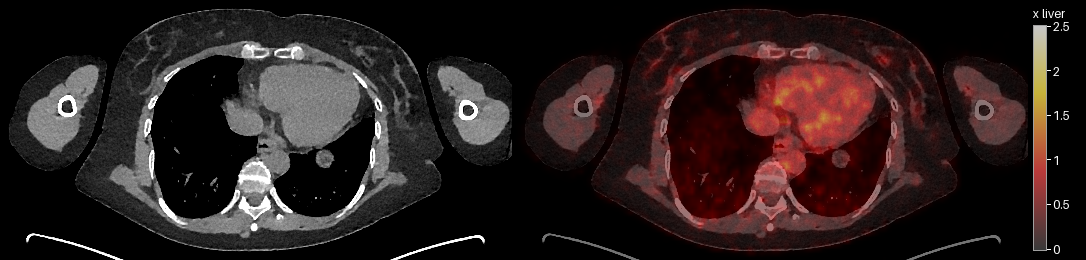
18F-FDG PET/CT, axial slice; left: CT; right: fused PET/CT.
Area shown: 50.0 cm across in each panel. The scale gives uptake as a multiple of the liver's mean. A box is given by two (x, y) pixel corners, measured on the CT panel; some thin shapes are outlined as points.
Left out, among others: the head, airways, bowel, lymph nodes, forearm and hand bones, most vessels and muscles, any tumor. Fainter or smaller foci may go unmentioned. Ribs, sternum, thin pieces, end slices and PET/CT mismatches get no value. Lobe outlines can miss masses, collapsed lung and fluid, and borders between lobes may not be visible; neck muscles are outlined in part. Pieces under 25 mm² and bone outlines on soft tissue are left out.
Level of the lung bases and upper abdomen.
Liver at (222, 94)-(248, 113) and (190, 125)-(205, 147). The lower lobe of the left lung is at (275, 150)-(370, 216). The lower lobe of the right lung is at (150, 107)-(257, 218). Middle lobe of the right lung: (155, 56)-(241, 112). Upper lobe of the left lung at (333, 117)-(375, 150). The heart muscle is at outline (332, 74) (348, 75) (356, 81) (359, 91) (356, 108) (344, 127) (330, 139) (314, 145) (297, 145) (284, 133) (284, 112) (315, 83), about 0.7 x liver. Left ventricle, (295, 80)-(353, 134), about 0.9 x liver. Right ventricle (260, 64)-(333, 111): about 0.9 x liver. Aorta (267, 150)-(289, 173): about 0.8 x liver. IVC, (229, 108)-(263, 135), about 0.8 x liver. Left paraspinal muscles (260, 212)-(302, 230): about 0.3 x liver. Right paraspinal muscles (214, 212)-(250, 231): about 0.3 x liver. Left humerus, (459, 99)-(478, 119), about 0.1 x liver. Right humerus (57, 94)-(76, 116): about 0.1 x liver. Sternum: (249, 46)-(292, 57). The vertebrae (parts of three levels) are at (238, 162)-(271, 205) and (239, 205)-(269, 219) and (252, 223)-(257, 230), about 0.6 x liver. Right ribs: (164, 68)-(179, 80) and (149, 95)-(157, 108) and (144, 118)-(151, 136) and (149, 151)-(154, 177) and (222, 190)-(239, 212) and (160, 198)-(187, 224). The left ribs are at (354, 74)-(367, 87) and (375, 98)-(380, 110) and (375, 121)-(380, 137) and (369, 149)-(374, 168) and (337, 185)-(364, 217) and (270, 188)-(292, 212).